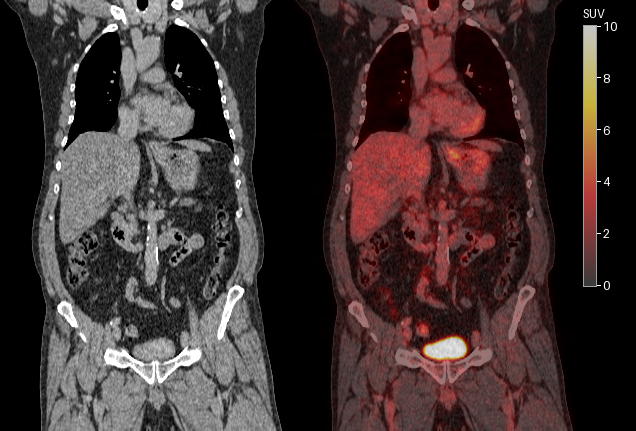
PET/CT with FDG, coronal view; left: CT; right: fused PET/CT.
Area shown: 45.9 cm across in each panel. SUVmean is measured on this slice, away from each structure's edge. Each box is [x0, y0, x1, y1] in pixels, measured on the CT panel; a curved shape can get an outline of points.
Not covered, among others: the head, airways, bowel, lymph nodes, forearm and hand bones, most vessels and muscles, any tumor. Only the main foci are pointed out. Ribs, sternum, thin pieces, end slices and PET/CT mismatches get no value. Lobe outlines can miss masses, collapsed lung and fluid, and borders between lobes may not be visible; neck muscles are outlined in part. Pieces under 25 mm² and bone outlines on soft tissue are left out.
The plane lies in the middle of the trunk.
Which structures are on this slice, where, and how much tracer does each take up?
Urinary bladder, [133, 337, 174, 359], peak over SUV 10, where the scale ends. Liver [58, 131, 139, 243] and [180, 141, 207, 149]: SUVmean about 2.6. The left lower lobe is at [173, 105, 232, 149], SUVmean about 0.5. Right lower lobe [65, 112, 116, 145]: SUVmean about 0.6. Right middle lobe [75, 84, 118, 115]: SUVmean about 0.8. The left upper lobe is at [164, 26, 220, 111], SUVmean about 0.6. Right upper lobe [76, 32, 120, 93]: SUVmean about 0.5. Pancreas: [124, 216, 137, 235] and [179, 197, 196, 205]. Stomach [154, 148, 198, 190]: SUVmean about 2.7; in or next to it: peak SUV 5.3 in this picture. Left thyroid lobe, [143, 0, 160, 20], SUVmean about 1.9. The right thyroid lobe is at [124, 0, 142, 21], SUVmean about 1.9. Myocardium, outline 178,101 190,107 193,112 192,123 182,136 166,138 159,134 158,129 170,131 179,127 183,121 183,112 174,106, SUVmean about 2.9. Left atrium [133, 94, 170, 126]: SUVmean about 2.5. The right atrium is at [119, 105, 139, 126], SUVmean about 2.2. The left ventricle is at [160, 107, 182, 130], SUVmean about 2.5. Aorta [144, 206, 157, 280] and [136, 37, 159, 70]: SUVmean about 2.0. Left external iliac artery at [182, 330, 187, 336]. Right iliac artery: [110, 317, 118, 325]. Left external iliac or femoral vein at [180, 335, 188, 346]. Right iliac vein at [112, 326, 120, 340]. Inferior vena cava [118, 122, 137, 143] and [124, 180, 132, 207]: SUVmean about 1.8. The portal and splenic vein is at [169, 197, 178, 205] and [102, 195, 106, 198]. The pulmonary artery is at [140, 67, 164, 83], SUVmean about 2.3. Left gluteus minimus, [230, 305, 242, 333], SUVmean about 0.9. Left iliopsoas, [190, 292, 233, 383], SUVmean about 0.9. Right iliopsoas [75, 309, 111, 359] and [77, 365, 94, 393]: SUVmean about 1.0. The left pubic bone is at [156, 347, 200, 383], SUVmean about 1.4. The left ilium is at outline 233,285 238,285 243,291 232,305 223,334 221,338 218,338 218,328 227,306 227,292, SUVmean about 1.1. Right hip bone [104, 349, 153, 383]: SUVmean about 1.6. Right ilium [57, 300, 76, 327] and [79, 332, 85, 340]: SUVmean about 1.4. The left clavicle is at [172, 0, 182, 8]. Right clavicle [110, 6, 125, 23]: SUVmean about 1.1. Right ribs: [102, 24, 116, 33] and [85, 45, 90, 51] and [74, 64, 78, 70] and [70, 84, 74, 91] and [70, 101, 75, 108] and [68, 116, 73, 123] and [62, 137, 66, 145] and [56, 161, 59, 168] and [54, 184, 57, 192]. Left ribs at [175, 19, 187, 27] and [201, 39, 206, 46] and [214, 62, 218, 68] and [218, 81, 221, 87] and [221, 96, 224, 102] and [224, 111, 228, 119] and [230, 129, 233, 138] and [234, 156, 238, 164] and [236, 180, 238, 186] and [236, 206, 242, 215].
There is also increased uptake at [130, 328, 132, 331] (peak SUV 4.4 in this picture), outside the named organs.